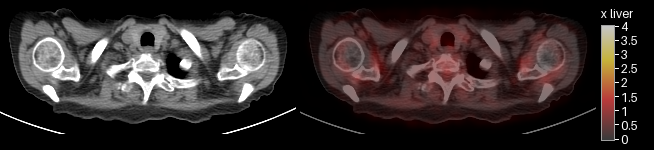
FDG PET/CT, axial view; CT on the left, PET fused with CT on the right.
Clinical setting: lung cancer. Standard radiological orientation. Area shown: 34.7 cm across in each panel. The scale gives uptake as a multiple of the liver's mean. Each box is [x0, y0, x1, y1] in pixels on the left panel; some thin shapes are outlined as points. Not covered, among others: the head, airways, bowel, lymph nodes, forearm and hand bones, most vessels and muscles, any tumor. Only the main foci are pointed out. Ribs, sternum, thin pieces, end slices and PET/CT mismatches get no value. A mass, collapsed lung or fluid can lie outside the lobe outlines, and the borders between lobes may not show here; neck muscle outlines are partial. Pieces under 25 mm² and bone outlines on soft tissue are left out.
The slice passes through the thoracic inlet.
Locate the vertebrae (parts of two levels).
Outline 143,56 149,57 158,67 155,71 138,70 135,73 146,83 156,82 145,103 142,87 137,82 130,81 128,76 135,63 and [153, 75, 172, 91] and [121, 81, 130, 91].
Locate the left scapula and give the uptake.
At [218, 63, 248, 79] and [239, 84, 252, 101]; about 0.4 x liver.
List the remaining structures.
Right rib: [106, 63, 129, 76]
Right lobe of the thyroid: [131, 27, 146, 45]
Left ribs: [179, 58, 190, 69] and [164, 73, 196, 87]
Left clavicle: [181, 30, 199, 54]
Left paraspinal muscles: [151, 88, 171, 103]; about 0.4 x liver
Right clavicle: [92, 40, 106, 60]
Right paraspinal muscles: [121, 86, 142, 102]; about 0.4 x liver
Upper lobe of the left lung: [167, 56, 180, 75]
Right humerus: [33, 38, 63, 72]; about 0.3 x liver
Left humerus: [236, 39, 264, 72]; about 0.2 x liver
Right scapula: [51, 65, 79, 80] and [44, 85, 57, 101]; about 0.4 x liver
Left lobe of the thyroid: [147, 27, 165, 48]